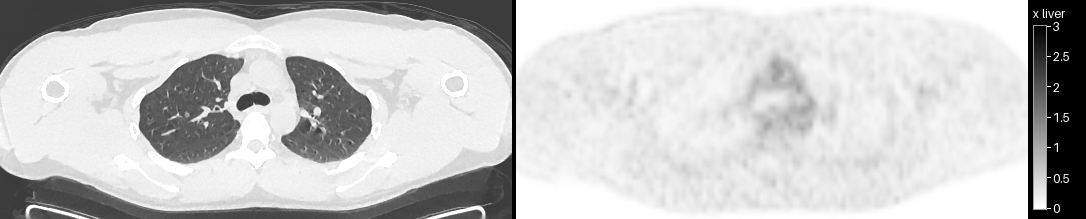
18F-FDG PET/CT, transverse slice (lung window); CT on the left, PET in inverted gray scale on the right.
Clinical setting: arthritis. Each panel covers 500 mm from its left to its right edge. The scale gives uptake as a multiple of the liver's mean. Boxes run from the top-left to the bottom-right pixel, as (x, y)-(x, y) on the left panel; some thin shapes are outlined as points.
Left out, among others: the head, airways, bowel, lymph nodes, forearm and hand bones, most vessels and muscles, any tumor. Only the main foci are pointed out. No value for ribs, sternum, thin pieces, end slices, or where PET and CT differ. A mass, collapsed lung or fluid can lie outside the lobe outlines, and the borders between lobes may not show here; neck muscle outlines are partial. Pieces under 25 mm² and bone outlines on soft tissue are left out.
Thoracic level.
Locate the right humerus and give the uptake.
At (41, 75)-(68, 103); mean uptake 0.3 times the liver's.
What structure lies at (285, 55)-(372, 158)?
Left upper lobe, mean uptake 0.2 times the liver's.
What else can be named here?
Right lower lobe: outline (238, 125) (228, 146) (211, 158) (184, 164) (164, 157) (186, 145) (220, 136); mean uptake 0.3 times the liver's
Right ribs: (169, 57)-(188, 73) and (134, 88)-(145, 105) and (129, 122)-(139, 138) and outline (147, 151) (153, 151) (163, 159) (190, 172) (180, 175) (164, 169) (147, 155)
Vertebra: (242, 113)-(269, 144) and (235, 150)-(274, 169); mean uptake 0.6 times the liver's
Sternum: (230, 35)-(278, 51)
Aorta: (250, 59)-(278, 87) and (270, 104)-(295, 133); mean uptake 0.9 times the liver's
Left scapula: outline (388, 153) (395, 154) (395, 161) (390, 166) (375, 167) (354, 186) (338, 190) (342, 185) (357, 182) (379, 159)
Left humerus: (442, 70)-(467, 97); mean uptake 0.2 times the liver's
Left ribs: (323, 59)-(344, 73) and (366, 89)-(377, 107) and (372, 122)-(380, 138) and (332, 151)-(364, 172)
Right scapula: outline (116, 156) (126, 156) (150, 179) (159, 184) (175, 187) (177, 190) (170, 192) (165, 187) (149, 180) (139, 170) (121, 169) (116, 164)
Right upper lobe: (138, 53)-(244, 157); mean uptake 0.2 times the liver's
Right deep back muscles: (215, 160)-(253, 189); mean uptake 0.3 times the liver's
Left lower lobe: (282, 131)-(343, 163); mean uptake 0.3 times the liver's
Left deep back muscles: (261, 160)-(294, 187); mean uptake 0.3 times the liver's